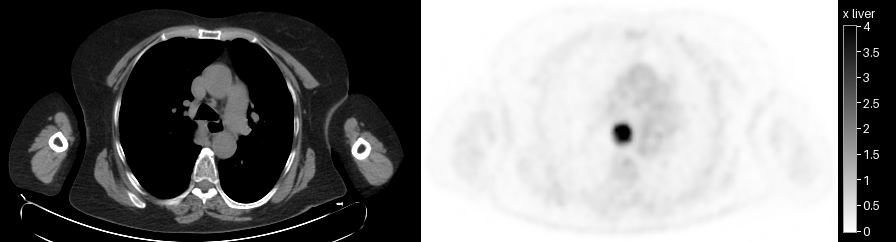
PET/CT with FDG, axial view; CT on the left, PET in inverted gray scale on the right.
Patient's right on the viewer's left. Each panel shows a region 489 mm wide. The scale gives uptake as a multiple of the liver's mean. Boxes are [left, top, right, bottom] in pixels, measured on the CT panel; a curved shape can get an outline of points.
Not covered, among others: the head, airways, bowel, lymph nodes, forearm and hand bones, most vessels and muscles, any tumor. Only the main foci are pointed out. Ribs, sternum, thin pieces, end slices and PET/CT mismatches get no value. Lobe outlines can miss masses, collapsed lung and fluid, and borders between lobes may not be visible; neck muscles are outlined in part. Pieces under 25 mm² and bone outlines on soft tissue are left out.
The slice passes through the chest.
Structures:
- Left lower lobe: [219, 146, 283, 203]; mean uptake 0.2 times the liver's
- Right lower lobe: [136, 142, 199, 197]; mean uptake 0.2 times the liver's
- Left upper lobe: [226, 38, 292, 164]; mean uptake 0.2 times the liver's
- Right upper lobe: [119, 37, 222, 174]; mean uptake 0.2 times the liver's
- Aorta: [205, 65, 231, 96] and [212, 132, 236, 159]; mean uptake 0.8 times the liver's
- Pulmonary artery: [227, 88, 245, 133]
- Left deep back muscles: [207, 198, 228, 212]
- Right deep back muscles: [179, 196, 200, 212]; mean uptake 0.4 times the liver's
- Left humerus: [352, 137, 369, 158]; mean uptake 0.2 times the liver's
- Right humerus: [49, 132, 67, 151]; mean uptake 0.2 times the liver's
- Right scapula: [128, 192, 144, 206]
- Sternum: [198, 29, 221, 39]
- Vertebrae (parts of two levels): [193, 149, 217, 183] and [208, 189, 215, 192] and [192, 190, 215, 201]; mean uptake 0.7 times the liver's
- Right ribs: [133, 43, 153, 64] and [115, 101, 119, 124] and [117, 144, 124, 162] and [128, 174, 142, 193]
- Left ribs: [288, 84, 295, 103] and [293, 119, 297, 135] and [284, 152, 293, 173] and outline 217,186 231,200 243,204 256,202 272,190 275,190 260,205 239,208 229,205
There is a focus of increased uptake in the chest, near the midline, next to the right upper lobe (peak above 4 times the liver's mean, the top of the scale), at [191, 122, 211, 145].